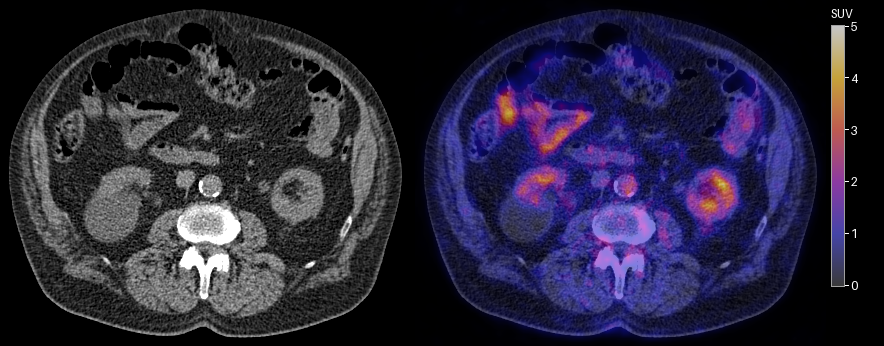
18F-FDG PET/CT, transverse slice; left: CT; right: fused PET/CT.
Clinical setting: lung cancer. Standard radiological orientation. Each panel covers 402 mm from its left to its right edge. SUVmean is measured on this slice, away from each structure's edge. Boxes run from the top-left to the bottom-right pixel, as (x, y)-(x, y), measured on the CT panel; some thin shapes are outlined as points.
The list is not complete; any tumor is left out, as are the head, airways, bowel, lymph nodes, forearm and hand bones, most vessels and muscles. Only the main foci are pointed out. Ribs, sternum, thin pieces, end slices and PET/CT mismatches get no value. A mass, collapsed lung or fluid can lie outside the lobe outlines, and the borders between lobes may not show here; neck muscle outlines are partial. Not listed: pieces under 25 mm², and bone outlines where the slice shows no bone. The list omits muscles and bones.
Abdominal level.
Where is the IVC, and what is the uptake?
At (175, 169)-(194, 188); mean SUV 1.2.
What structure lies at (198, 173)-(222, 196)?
Aorta, mean SUV 2.0.
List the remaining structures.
Left kidney: (271, 167)-(324, 222); mean SUV 2.5
Right kidney: (84, 166)-(150, 240); mean SUV 1.1